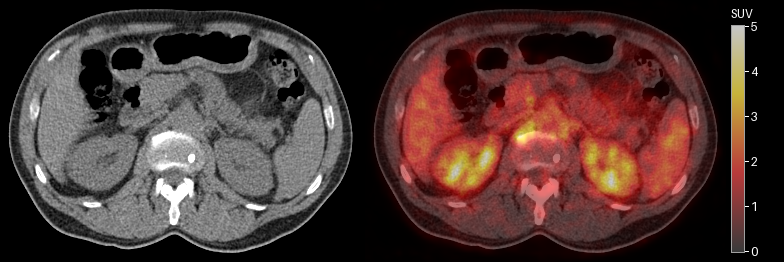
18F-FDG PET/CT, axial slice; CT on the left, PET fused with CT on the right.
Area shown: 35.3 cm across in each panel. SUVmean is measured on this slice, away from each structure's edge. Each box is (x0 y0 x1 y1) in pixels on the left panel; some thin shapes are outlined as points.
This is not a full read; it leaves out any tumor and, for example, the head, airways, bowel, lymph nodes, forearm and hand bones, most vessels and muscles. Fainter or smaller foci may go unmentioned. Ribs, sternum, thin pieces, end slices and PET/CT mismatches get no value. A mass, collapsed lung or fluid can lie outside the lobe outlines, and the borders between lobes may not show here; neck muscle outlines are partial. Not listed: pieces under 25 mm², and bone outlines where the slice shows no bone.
Abdomen.
| Structure | Location | Uptake |
|---|---|---|
| left adrenal | (208 117 224 134) | - |
| left kidney | (217 138 272 194) | mean SUV 2.9 |
| right kidney | (68 135 136 189) | mean SUV 2.9 |
| liver | (37 50 87 182) | mean SUV 1.9 |
| pancreas | outline 196,69 218,78 226,96 247,118 278,121 280,126 270,132 273,143 262,143 243,128 234,128 217,119 210,108 211,101 205,99 204,90 193,80 155,105 142,99 140,81 145,77 154,73 181,73 189,77 | mean SUV 1.4 |
| spleen | (273 98 324 199) | mean SUV 1.9 |
| stomach with its contents | (110 32 256 79) | mean SUV 0.3 |
| aorta | (168 106 198 129) | mean SUV 2.1 |
| IVC | (133 109 153 126) | - |
| portal or splenic vein | (204 100 210 108) | - |
| left paraspinal muscles | (184 192 249 237) | mean SUV 0.6 |
| right paraspinal muscles | (88 195 166 234) | mean SUV 0.6 |
| left psoas muscle | (207 155 213 176) | - |
| right psoas muscle | (134 152 144 177) | - |
| vertebrae (parts of two levels) | (151 132 192 146) and (188 155 193 162) and (157 163 183 168) and (154 178 163 196) and (185 178 193 197) and (160 184 187 223) | - |
| right ribs | (30 107 38 116) and (36 164 44 182) and (83 203 99 206) | - |
| left ribs | (325 109 333 126) and (307 175 321 192) and (247 204 264 209) | - |
Increased uptake in or close to the left kidney lies at (241 172 250 187); peak above the display maximum of SUV 5. On PET there is increased uptake at (84 162 96 179) and (115 151 125 167), in or next to the right kidney (highest among them: peak above the display maximum of SUV 5).